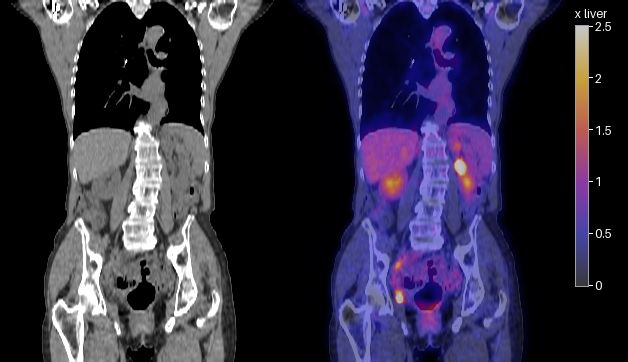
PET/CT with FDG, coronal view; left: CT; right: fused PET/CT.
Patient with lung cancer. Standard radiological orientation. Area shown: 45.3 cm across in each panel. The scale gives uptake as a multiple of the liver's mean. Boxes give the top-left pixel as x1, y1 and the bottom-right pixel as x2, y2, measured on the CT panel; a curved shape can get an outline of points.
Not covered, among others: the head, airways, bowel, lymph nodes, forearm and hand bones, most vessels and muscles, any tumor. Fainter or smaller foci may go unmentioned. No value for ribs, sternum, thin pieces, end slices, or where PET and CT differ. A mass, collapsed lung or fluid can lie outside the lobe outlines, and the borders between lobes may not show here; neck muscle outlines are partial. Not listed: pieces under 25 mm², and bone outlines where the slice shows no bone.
The plane lies in the middle of the trunk.
| Structure | Location | Uptake |
|---|---|---|
| left kidney | x1=162 y1=131 x2=189 y2=199 | about 2.3 x liver |
| right kidney | x1=92 y1=172 x2=115 y2=199 and x1=113 y1=172 x2=117 y2=180 | about 1.5 x liver |
| liver | x1=75 y1=128 x2=131 y2=183 | mean uptake on this slice 1.0 times the whole liver's mean |
| lower lobe of the left lung | x1=160 y1=84 x2=202 y2=133 and x1=162 y1=72 x2=165 y2=80 | about 0.3 x liver |
| lower lobe of the right lung | x1=73 y1=62 x2=148 y2=136 and x1=131 y1=62 x2=145 y2=86 and x1=126 y1=62 x2=128 y2=68 | about 0.3 x liver |
| upper lobe of the left lung | x1=145 y1=3 x2=201 y2=96 | about 0.2 x liver |
| upper lobe of the right lung | x1=78 y1=3 x2=145 y2=65 | about 0.2 x liver |
| pancreas | x1=178 y1=147 x2=183 y2=152 | - |
| spleen | x1=176 y1=128 x2=204 y2=174 | about 0.8 x liver |
| left atrium | x1=143 y1=81 x2=159 y2=96 | - |
| aorta | x1=148 y1=106 x2=161 y2=124 and x1=150 y1=28 x2=162 y2=43 | about 0.6 x liver |
| pulmonary artery | x1=158 y1=53 x2=166 y2=58 | - |
| left gluteus maximus | x1=214 y1=271 x2=218 y2=289 | - |
| left gluteus medius | x1=191 y1=222 x2=217 y2=286 | about 0.3 x liver |
| right gluteus medius | x1=49 y1=228 x2=79 y2=302 | about 0.4 x liver |
| left gluteus minimus | x1=192 y1=262 x2=201 y2=283 | - |
| right gluteus minimus | outline 78,256 82,265 79,286 75,295 72,295 71,299 67,299 64,302 63,296 69,292 72,286 75,262 | - |
| left psoas muscle | x1=160 y1=165 x2=172 y2=227 | about 0.3 x liver |
| left iliacus muscle | x1=176 y1=228 x2=181 y2=239 | - |
| right psoas muscle | x1=111 y1=162 x2=132 y2=227 | about 0.4 x liver |
| right iliopsoas muscle | x1=92 y1=237 x2=104 y2=252 | - |
| left iliac bone, acetabulum and ischium | outline 188,215 194,215 188,231 188,246 196,295 189,308 183,311 182,314 176,315 172,330 167,333 165,325 167,318 174,317 179,280 178,271 171,261 170,253 173,247 180,247 181,243 184,242 182,231 | about 0.4 x liver |
| right iliac bone and acetabulum | x1=75 y1=218 x2=105 y2=314 | about 0.5 x liver |
| right ischiopubic ramus | x1=115 y1=321 x2=120 y2=333 | - |
| sacrum | x1=124 y1=237 x2=155 y2=249 | about 0.5 x liver |
| left clavicle | x1=186 y1=3 x2=195 y2=8 | - |
| right clavicle | x1=86 y1=0 x2=97 y2=5 | - |
| left femur | x1=208 y1=290 x2=219 y2=317 and x1=197 y1=318 x2=205 y2=327 | - |
| right femur | x1=53 y1=293 x2=97 y2=361 | about 0.3 x liver |
| left humerus | x1=208 y1=0 x2=236 y2=30 | about 0.2 x liver |
| right humerus | x1=42 y1=0 x2=72 y2=24 | about 0.2 x liver |
| left scapula | x1=198 y1=3 x2=204 y2=15 | - |
| right scapula | x1=79 y1=0 x2=85 y2=8 | - |
| vertebrae (parts of 8 levels) | x1=134 y1=0 x2=137 y2=2 and x1=140 y1=0 x2=149 y2=5 and x1=132 y1=3 x2=145 y2=18 and x1=135 y1=128 x2=153 y2=143 and x1=135 y1=144 x2=159 y2=161 and x1=136 y1=162 x2=161 y2=180 and x1=132 y1=181 x2=158 y2=202 and x1=128 y1=203 x2=154 y2=221 and x1=122 y1=222 x2=153 y2=239 | about 0.6 x liver |
| right ribs | x1=86 y1=22 x2=92 y2=30 and x1=78 y1=41 x2=81 y2=49 and x1=75 y1=56 x2=77 y2=61 and x1=73 y1=69 x2=77 y2=71 and x1=71 y1=78 x2=74 y2=83 and x1=71 y1=90 x2=74 y2=96 and x1=72 y1=106 x2=74 y2=118 and x1=70 y1=137 x2=72 y2=146 and x1=74 y1=169 x2=76 y2=180 | - |
| left ribs | x1=188 y1=22 x2=194 y2=30 and x1=197 y1=41 x2=202 y2=49 and x1=200 y1=56 x2=203 y2=61 and x1=202 y1=69 x2=204 y2=74 and x1=201 y1=81 x2=204 y2=89 and x1=200 y1=97 x2=204 y2=105 and x1=200 y1=115 x2=203 y2=124 and x1=205 y1=134 x2=207 y2=146 and x1=205 y1=162 x2=207 y2=171 | - |
On PET there is increased uptake at x1=167 y1=159 x2=178 y2=174 and x1=178 y1=181 x2=181 y2=183, in or next to the left kidney (brightest of these: peak above the display maximum of 2.5 x liver).
There is increased uptake at x1=109 y1=290 x2=115 y2=302 (peak above the display maximum of 2.5 x liver).